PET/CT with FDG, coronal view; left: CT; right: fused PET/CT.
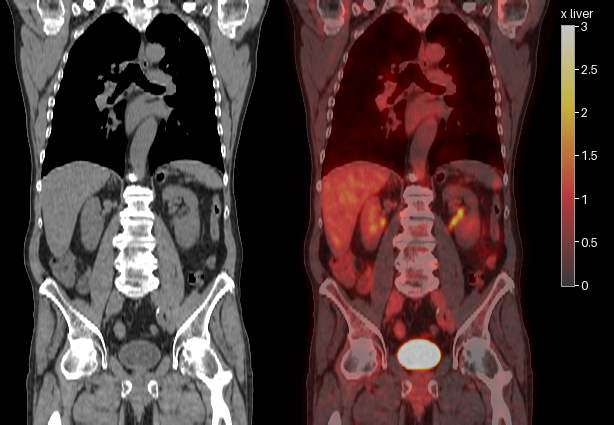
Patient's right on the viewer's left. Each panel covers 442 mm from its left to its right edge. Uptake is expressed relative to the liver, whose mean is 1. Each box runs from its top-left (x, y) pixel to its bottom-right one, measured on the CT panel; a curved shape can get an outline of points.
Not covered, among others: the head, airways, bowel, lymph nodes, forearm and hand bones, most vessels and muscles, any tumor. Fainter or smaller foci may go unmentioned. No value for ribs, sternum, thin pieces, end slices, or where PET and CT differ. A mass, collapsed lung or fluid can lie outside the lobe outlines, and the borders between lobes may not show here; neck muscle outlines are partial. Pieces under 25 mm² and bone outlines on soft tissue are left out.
The plane lies in the middle of the trunk.
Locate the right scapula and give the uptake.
At (44, 19) to (63, 33) and (72, 6) to (79, 15); mean uptake 0.4 times the liver's.
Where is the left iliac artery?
At (156, 309) to (163, 324).
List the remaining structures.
Left ilium and acetabulum: outline (219, 275) (227, 275) (228, 278) (231, 278) (233, 286) (232, 290) (226, 290) (213, 303) (207, 322) (209, 346) (207, 349) (205, 346) (191, 346) (190, 349) (185, 350) (184, 355) (180, 352) (177, 356) (176, 368) (173, 368) (173, 344) (176, 334) (179, 328) (191, 318) (193, 312) (196, 312) (199, 306) (202, 306) (205, 300) (208, 299); mean uptake 0.4 times the liver's
Right upper lobe: (56, 16) to (139, 102); mean uptake 0.3 times the liver's
Right gluteus minimus: (50, 303) to (66, 358); mean uptake 0.3 times the liver's
Right humerus: (37, 0) to (64, 21); mean uptake 0.2 times the liver's
Aorta: (130, 116) to (156, 177) and (146, 44) to (163, 58); mean uptake 0.6 times the liver's
Pulmonary artery: (150, 72) to (174, 90) and (102, 91) to (112, 99); mean uptake 0.8 times the liver's
Left femur: (182, 344) to (231, 424); mean uptake 0.1 times the liver's
Liver: (42, 162) to (110, 255); here 1.1 times the whole liver's mean
Left pubic bone: (148, 381) to (157, 396); mean uptake 0.5 times the liver's
Left humerus: (218, 0) to (248, 27); mean uptake 0.3 times the liver's
Left kidney: (162, 187) to (199, 246)
Left gluteus minimus: (210, 300) to (229, 358); mean uptake 0.2 times the liver's
Right kidney: (79, 197) to (102, 249); mean uptake 1.1 times the liver's
Right pubic bone: (121, 381) to (131, 396)
Left lower lobe: (150, 103) to (223, 174); mean uptake 0.3 times the liver's
Right iliopsoas: outline (112, 219) (115, 219) (117, 225) (117, 230) (113, 237) (114, 271) (98, 324) (91, 324) (84, 315) (81, 315) (80, 311) (69, 305) (64, 294) (68, 300) (82, 300) (83, 303) (90, 302) (91, 272) (103, 240) (103, 234) and (65, 387) to (73, 402); mean uptake 0.3 times the liver's
Spleen: (171, 159) to (221, 186)
Left upper lobe: (146, 16) to (213, 111); mean uptake 0.3 times the liver's
Right lower lobe: (42, 109) to (125, 174) and (115, 100) to (125, 118); mean uptake 0.4 times the liver's
Left iliac vein: outline (151, 291) (161, 291) (163, 294) (167, 308) (172, 316) (172, 333) (168, 333) (166, 328) (163, 327) (166, 321) (165, 312) (151, 299); mean uptake 0.8 times the liver's
Right iliac vein: (106, 291) to (119, 315); mean uptake 1.0 times the liver's
Right middle lobe: (52, 97) to (98, 130); mean uptake 0.3 times the liver's
Left scapula: (218, 19) to (235, 36) and (203, 6) to (210, 15); mean uptake 0.4 times the liver's
Urinary bladder: (119, 341) to (160, 368); peak above 3 times the liver's mean, the top of the scale
Right adrenal gland: (108, 175) to (116, 183)
Left clavicle: (184, 3) to (194, 11)
Right gluteus medius: (36, 300) to (52, 358); mean uptake 0.3 times the liver's
Sacrum: (119, 284) to (153, 296)
Vertebrae (parts of 7 levels): (112, 0) to (157, 15) and (132, 16) to (149, 30) and (130, 187) to (142, 193) and (124, 197) to (150, 215) and (120, 219) to (153, 240) and (118, 244) to (152, 265) and (120, 262) to (153, 283); mean uptake 0.6 times the liver's
Right ilium and acetabulum: outline (46, 278) (55, 281) (62, 299) (73, 309) (76, 309) (79, 315) (87, 319) (91, 325) (94, 325) (101, 334) (106, 353) (105, 368) (102, 365) (101, 355) (95, 355) (90, 349) (73, 349) (71, 346) (68, 336) (68, 322) (63, 315) (62, 309) (54, 299) (50, 299) (45, 293) (40, 293) (41, 284) (44, 283); mean uptake 0.5 times the liver's
Right ribs: (102, 0) to (113, 11) and (74, 31) to (83, 36) and (63, 53) to (67, 61) and (58, 72) to (62, 80) and (54, 84) to (58, 93) and (49, 100) to (54, 105) and (47, 112) to (52, 121) and (46, 128) to (50, 136) and (40, 150) to (44, 161) and (37, 181) to (40, 190) and (38, 219) to (41, 227)
Right clavicle: (84, 0) to (94, 8)
Left ribs: (151, 9) to (157, 18) and (189, 25) to (198, 33) and (205, 47) to (210, 55) and (210, 66) to (214, 74) and (214, 81) to (218, 86) and (214, 94) to (219, 102) and (215, 106) to (219, 115) and (218, 125) to (222, 133) and (221, 147) to (225, 155) and (224, 175) to (226, 183) and (224, 206) to (228, 218)
Right femur: (61, 347) to (97, 380) and (49, 412) to (61, 424); mean uptake 0.3 times the liver's
Left iliopsoas: outline (158, 219) (160, 219) (170, 237) (178, 259) (182, 299) (186, 300) (192, 291) (205, 291) (208, 284) (211, 284) (207, 299) (191, 312) (191, 315) (185, 319) (183, 324) (176, 324) (174, 321) (170, 306) (161, 290) (158, 268) (159, 259) (156, 252) (157, 237) (155, 233) (155, 225); mean uptake 0.3 times the liver's
Left atrium: (130, 106) to (142, 118)
Left gluteus medius: (222, 294) to (242, 358); mean uptake 0.2 times the liver's
Increased uptake in or close to the left kidney lies at (172, 219) to (175, 224) and (178, 209) to (181, 215); brightest of these: peak uptake 2.5 times the liver's mean.